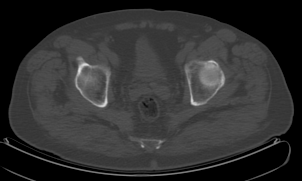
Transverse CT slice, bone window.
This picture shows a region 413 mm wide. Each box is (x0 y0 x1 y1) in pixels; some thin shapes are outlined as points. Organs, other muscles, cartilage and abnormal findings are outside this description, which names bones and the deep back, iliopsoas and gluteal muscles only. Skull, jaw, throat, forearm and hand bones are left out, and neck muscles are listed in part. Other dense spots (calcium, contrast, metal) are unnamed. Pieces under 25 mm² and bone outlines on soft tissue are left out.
The slice passes through the pelvis.
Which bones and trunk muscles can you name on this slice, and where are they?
Structures:
- Left ilium and acetabulum: (185 60 224 105)
- Right ilium and acetabulum: (75 57 110 107)
- Sacrum: (131 138 164 148)
- Left femur: (206 71 212 77)
- Left gluteus maximus: (164 104 266 154)
- Right gluteus maximus: (39 115 132 156)
- Left gluteus medius: (231 69 263 106)
- Right gluteus medius: (31 69 64 116)
- Left gluteus minimus: outline 236,60 241,65 241,75 237,86 228,98 219,103 213,103 228,84
- Right gluteus minimus: outline 58,64 62,66 65,75 85,102 72,99 64,91 57,77
- Left iliopsoas: (191 37 224 58)
- Right iliopsoas: (66 41 104 63)